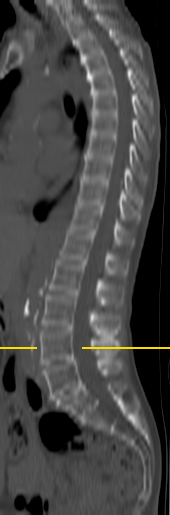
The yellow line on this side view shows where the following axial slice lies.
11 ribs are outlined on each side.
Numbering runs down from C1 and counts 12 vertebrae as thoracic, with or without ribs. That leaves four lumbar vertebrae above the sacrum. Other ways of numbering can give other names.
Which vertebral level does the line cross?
The slice is at L3.
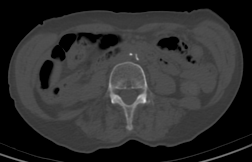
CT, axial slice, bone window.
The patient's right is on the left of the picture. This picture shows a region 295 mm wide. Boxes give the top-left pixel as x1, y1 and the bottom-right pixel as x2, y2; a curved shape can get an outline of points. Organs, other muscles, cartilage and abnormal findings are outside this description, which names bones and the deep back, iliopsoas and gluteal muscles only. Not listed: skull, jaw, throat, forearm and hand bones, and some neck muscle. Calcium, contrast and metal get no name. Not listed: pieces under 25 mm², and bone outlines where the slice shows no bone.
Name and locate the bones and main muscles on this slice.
The L3 vertebra is at x1=108 y1=62 x2=151 y2=129. Left deep back muscles: x1=136 y1=103 x2=180 y2=138. The right deep back muscles are at x1=78 y1=106 x2=124 y2=140. Left psoas: x1=149 y1=66 x2=173 y2=93. Right psoas at x1=81 y1=70 x2=104 y2=98.